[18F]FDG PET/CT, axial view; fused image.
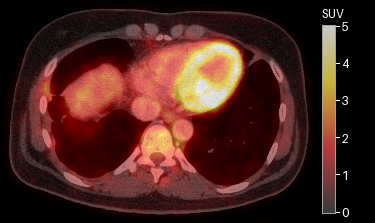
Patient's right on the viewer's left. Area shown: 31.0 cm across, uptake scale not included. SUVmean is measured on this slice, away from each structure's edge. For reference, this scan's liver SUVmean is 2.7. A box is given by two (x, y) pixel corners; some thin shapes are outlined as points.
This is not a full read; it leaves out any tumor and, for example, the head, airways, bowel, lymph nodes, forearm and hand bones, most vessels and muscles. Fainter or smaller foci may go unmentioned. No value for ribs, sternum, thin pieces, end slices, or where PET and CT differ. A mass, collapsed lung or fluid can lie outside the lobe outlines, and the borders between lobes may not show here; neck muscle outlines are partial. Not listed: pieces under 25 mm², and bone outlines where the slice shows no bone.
Level of the lung bases and upper abdomen.
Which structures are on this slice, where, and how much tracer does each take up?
Structures:
Liver: (65, 65)-(124, 117)
Left lower lobe: (185, 61)-(279, 184); SUVmean 0.6, well below the liver
Right lower lobe: (48, 95)-(148, 177); SUVmean 0.7, well below the liver
Right middle lobe: (51, 39)-(131, 94); SUVmean 0.5, well below the liver
Left upper lobe: (245, 51)-(251, 60)
Myocardium: outline (220, 44) (233, 45) (241, 53) (244, 59) (241, 80) (224, 103) (205, 112) (195, 112) (178, 100) (175, 87) (205, 51); SUVmean 4.0, above the liver
Right atrium: (137, 78)-(157, 94)
Left ventricle: (189, 50)-(237, 100); SUVmean 3.1, similar to the liver
Right ventricle: (143, 39)-(221, 90); SUVmean 2.1, below the liver
Aorta: (172, 119)-(193, 140); SUVmean 2.0, below the liver
Inferior vena cava: (132, 96)-(161, 120); SUVmean 1.9, below the liver
Left deep back muscles: (160, 171)-(207, 197); SUVmean 0.8
Right deep back muscles: (108, 170)-(151, 194); SUVmean 0.9
Sternum: (157, 35)-(169, 39)
Vertebrae (parts of two levels): (138, 125)-(174, 164) and (151, 168)-(162, 181); SUVmean 2.8
Right ribs: (45, 59)-(56, 75) and (40, 98)-(45, 112) and (43, 130)-(50, 146) and (114, 149)-(140, 174) and (65, 173)-(88, 186)
Left ribs: (271, 62)-(281, 80) and (280, 104)-(285, 120) and (268, 142)-(276, 163) and (174, 150)-(195, 173) and (217, 182)-(247, 192)